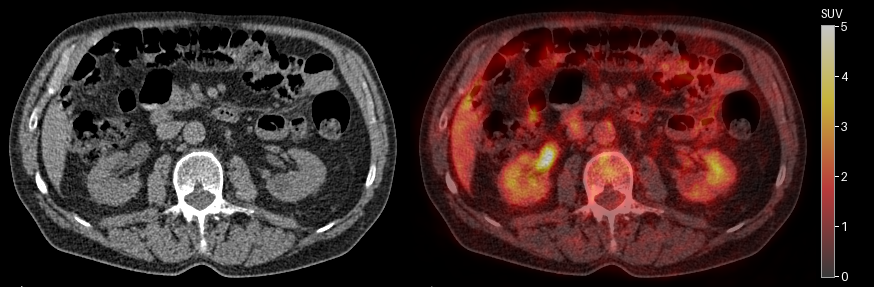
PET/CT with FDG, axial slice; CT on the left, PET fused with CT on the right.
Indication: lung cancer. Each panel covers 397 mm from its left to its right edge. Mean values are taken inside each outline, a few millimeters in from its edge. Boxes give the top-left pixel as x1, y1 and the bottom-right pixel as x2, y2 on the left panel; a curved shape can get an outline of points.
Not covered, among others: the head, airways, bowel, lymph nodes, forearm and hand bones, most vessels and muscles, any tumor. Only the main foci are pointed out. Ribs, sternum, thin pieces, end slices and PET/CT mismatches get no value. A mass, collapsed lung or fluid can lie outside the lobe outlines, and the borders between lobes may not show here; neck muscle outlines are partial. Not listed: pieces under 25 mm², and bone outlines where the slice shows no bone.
Abdominal level.
[{"structure": "left kidney", "location": "x1=266 y1=148 x2=325 y2=201", "uptake": "SUVmean 2.2, above the liver"}, {"structure": "right kidney", "location": "x1=87 y1=153 x2=140 y2=204", "uptake": "SUVmean 2.4, above the liver"}, {"structure": "liver", "location": "x1=41 y1=100 x2=70 y2=187", "uptake": "SUVmean 1.9"}, {"structure": "pancreas", "location": "x1=168 y1=86 x2=194 y2=110", "uptake": "SUVmean 0.9, below the liver"}, {"structure": "aorta", "location": "x1=183 y1=122 x2=205 y2=144", "uptake": "SUVmean 1.7, similar to the liver"}, {"structure": "inferior vena cava", "location": "x1=157 y1=120 x2=180 y2=139", "uptake": "SUVmean 1.8, similar to the liver"}, {"structure": "left deep back muscles", "location": "x1=211 y1=216 x2=287 y2=262", "uptake": "SUVmean 0.7"}, {"structure": "right deep back muscles", "location": "x1=112 y1=220 x2=196 y2=259", "uptake": "SUVmean 0.7"}, {"structure": "left psoas", "location": "x1=229 y1=157 x2=254 y2=199", "uptake": "SUVmean 0.7"}, {"structure": "right psoas", "location": "x1=148 y1=159 x2=167 y2=202", "uptake": "SUVmean 0.7"}, {"structure": "vertebra", "location": "outline 198,151 210,153 219,162 222,169 220,198 229,205 251,211 206,213 202,233 200,220 194,213 186,216 182,209 177,212 169,210 180,201 174,185 175,166 184,156", "uptake": "SUVmean 2.0"}, {"structure": "right ribs", "location": "x1=29 y1=110 x2=36 y2=128 and x1=35 y1=173 x2=45 y2=190 and x1=75 y1=217 x2=88 y2=225"}, {"structure": "left ribs", "location": "x1=366 y1=165 x2=374 y2=185 and x1=318 y1=223 x2=333 y2=230"}]
Increased uptake in or close to the right kidney lies at x1=128 y1=149 x2=142 y2=166; peak above SUV 5, the top of the scale.